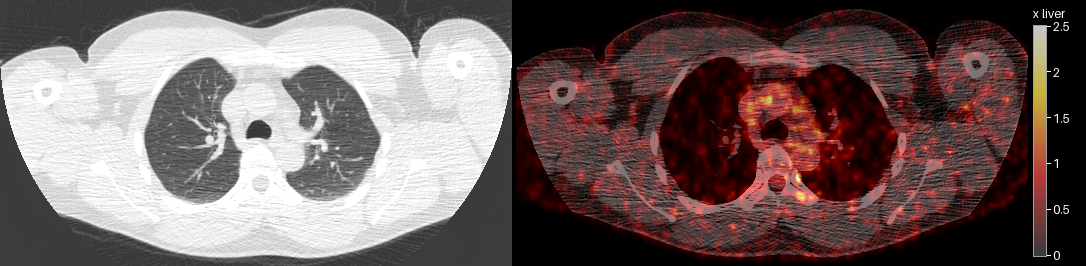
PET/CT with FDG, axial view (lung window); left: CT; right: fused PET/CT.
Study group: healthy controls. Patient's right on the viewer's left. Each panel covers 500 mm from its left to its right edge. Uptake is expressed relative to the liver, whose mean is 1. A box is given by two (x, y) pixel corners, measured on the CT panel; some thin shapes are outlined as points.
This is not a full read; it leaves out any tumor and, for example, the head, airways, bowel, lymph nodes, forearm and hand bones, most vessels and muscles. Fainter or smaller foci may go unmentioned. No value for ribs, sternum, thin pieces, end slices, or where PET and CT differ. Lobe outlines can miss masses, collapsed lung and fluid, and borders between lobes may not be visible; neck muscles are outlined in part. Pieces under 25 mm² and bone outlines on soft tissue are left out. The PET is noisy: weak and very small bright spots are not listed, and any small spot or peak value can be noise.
Thoracic level.
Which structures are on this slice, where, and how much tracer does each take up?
Left lower lobe: (287, 172)-(346, 200). Right lower lobe: (198, 178)-(237, 201). The left upper lobe is at (284, 67)-(378, 192), mean uptake 0.4 times the liver's. Right upper lobe (144, 59)-(240, 201): mean uptake 0.3 times the liver's. Aorta, (247, 86)-(277, 114) and (276, 142)-(304, 169), mean uptake 0.9 times the liver's. Left deep back muscles (266, 197)-(299, 223): mean uptake 0.3 times the liver's. The right deep back muscles are at (226, 197)-(259, 226), mean uptake 0.2 times the liver's. The left humerus is at (446, 52)-(472, 77), mean uptake 0.1 times the liver's. Right humerus (33, 80)-(61, 104): mean uptake 0.2 times the liver's. Left scapula at outline (416, 159) (424, 161) (425, 166) (409, 175) (398, 196) (373, 223) (372, 220) (376, 212) (401, 188) (411, 162). Right scapula at outline (100, 160) (105, 163) (121, 191) (136, 206) (155, 215) (157, 220) (134, 207) (107, 175) (92, 169) (91, 164). Sternum at (232, 50)-(293, 67). Vertebrae (parts of two levels) at (243, 147)-(274, 163) and outline (249, 171) (270, 173) (274, 186) (290, 194) (294, 204) (286, 203) (276, 193) (266, 195) (271, 179) (265, 173) (257, 173) (251, 179) (251, 187) (256, 195) (251, 193) (236, 207) (228, 209) (226, 207) (232, 197) (248, 186). The right ribs are at (152, 68)-(170, 93) and (135, 133)-(140, 153) and (140, 167)-(150, 184) and outline (242, 170) (245, 183) (224, 206) (181, 213) (164, 200) (163, 196) (184, 204) (213, 204) (234, 187). Left ribs: (355, 84)-(371, 106) and (381, 134)-(390, 153) and (377, 159)-(385, 176) and (276, 171)-(302, 202) and (331, 185)-(368, 210).